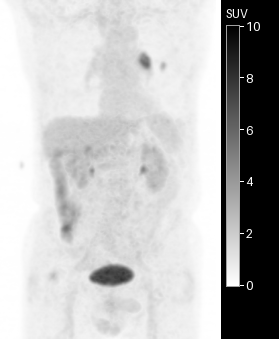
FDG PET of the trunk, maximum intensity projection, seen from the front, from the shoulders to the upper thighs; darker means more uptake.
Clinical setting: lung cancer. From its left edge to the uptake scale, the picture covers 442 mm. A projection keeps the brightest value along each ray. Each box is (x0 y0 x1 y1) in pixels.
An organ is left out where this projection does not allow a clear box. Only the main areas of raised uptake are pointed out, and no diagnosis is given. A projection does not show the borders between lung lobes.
| Structure | Location | Uptake |
|---|---|---|
| heart | (96 68 165 123) | peak SUV 2.0 in this picture |
| spleen | (142 110 184 161) | projected value about SUV 1.5 |
| liver | (40 116 139 167) | projected value about SUV 2.1 |
| right kidney | (59 140 99 197) | peak SUV 4.4 in this picture |
| left kidney | (136 143 169 200) | peak SUV 4.7 in this picture |
| urinary bladder | (87 262 134 288) | peak SUV 8.1 in this picture |
Focal uptake over the pulmonary artery, at (136 53 150 71): peak SUV 5.8 in this picture.
Further areas of uptake project over the abdomen or pelvis at (61 223 70 233); peak SUV 5.6 in this picture.